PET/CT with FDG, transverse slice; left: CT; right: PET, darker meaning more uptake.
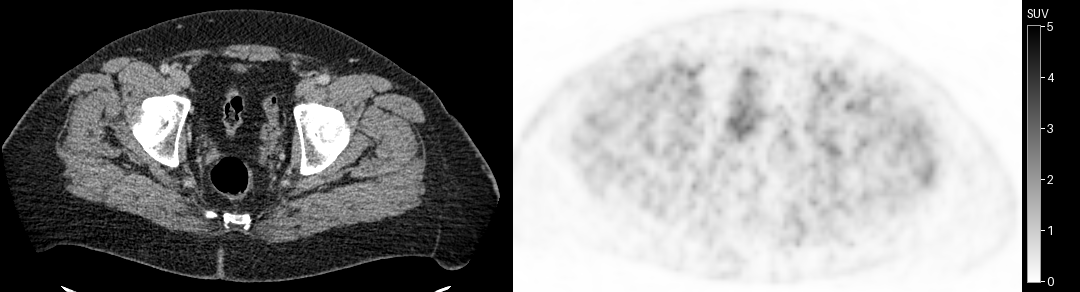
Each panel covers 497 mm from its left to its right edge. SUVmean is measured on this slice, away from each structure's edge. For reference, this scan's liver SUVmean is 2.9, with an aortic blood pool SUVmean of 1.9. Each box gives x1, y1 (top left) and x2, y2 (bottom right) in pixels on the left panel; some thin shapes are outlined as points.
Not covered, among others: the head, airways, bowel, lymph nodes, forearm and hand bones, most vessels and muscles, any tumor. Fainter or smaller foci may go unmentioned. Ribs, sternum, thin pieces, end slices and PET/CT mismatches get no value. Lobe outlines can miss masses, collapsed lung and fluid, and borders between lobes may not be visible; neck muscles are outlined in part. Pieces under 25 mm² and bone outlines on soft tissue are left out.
Pelvis.
| Structure | Location | Uptake |
|---|---|---|
| left external iliac or femoral artery | x1=317 y1=74 x2=330 y2=84 | - |
| right external iliac or femoral artery | x1=160 y1=65 x2=170 y2=73 | - |
| left external iliac or femoral vein | x1=295 y1=77 x2=316 y2=95 | mean SUV 1.4, below the liver |
| right external iliac or femoral vein | x1=171 y1=69 x2=190 y2=87 | mean SUV 1.6, below the liver |
| left gluteus maximus | x1=258 y1=171 x2=419 y2=239 | mean SUV 0.8 |
| right gluteus maximus | x1=64 y1=151 x2=207 y2=235 | mean SUV 0.7 |
| left gluteus medius | x1=351 y1=125 x2=411 y2=179 | mean SUV 1.1 |
| right gluteus medius | x1=66 y1=100 x2=110 y2=155 | mean SUV 0.9 |
| left gluteus minimus | outline 372,111 380,117 376,136 348,167 335,172 335,166 | mean SUV 1.1 |
| right gluteus minimus | outline 111,105 116,106 117,115 143,149 143,155 124,147 115,136 106,116 107,108 | mean SUV 0.9 |
| left iliopsoas muscle | x1=311 y1=76 x2=380 y2=104 | mean SUV 1.0 |
| right iliopsoas muscle | x1=120 y1=62 x2=174 y2=93 | mean SUV 1.1 |
| left iliac bone and acetabulum | x1=293 y1=102 x2=349 y2=174 | mean SUV 1.1 |
| right iliac bone and acetabulum | x1=133 y1=95 x2=189 y2=166 | mean SUV 1.0 |
| sacrum | x1=224 y1=213 x2=249 y2=229 and x1=206 y1=211 x2=215 y2=217 | - |
| right femur | x1=144 y1=116 x2=155 y2=128 | - |